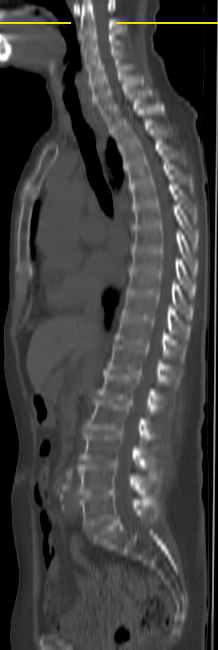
The yellow line on this side view shows where the following axial slice lies.
The slice is at C2.
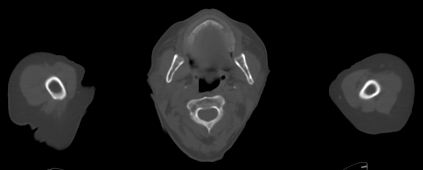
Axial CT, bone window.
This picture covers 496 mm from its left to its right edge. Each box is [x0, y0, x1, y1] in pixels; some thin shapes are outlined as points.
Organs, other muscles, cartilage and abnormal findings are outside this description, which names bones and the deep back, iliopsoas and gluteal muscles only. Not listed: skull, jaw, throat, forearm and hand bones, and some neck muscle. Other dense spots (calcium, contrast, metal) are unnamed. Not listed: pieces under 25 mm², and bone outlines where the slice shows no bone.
Anatomy:
C2 vertebra: [187, 95, 224, 132]
Left humerus: [359, 78, 381, 99]
Right humerus: [44, 74, 65, 99]